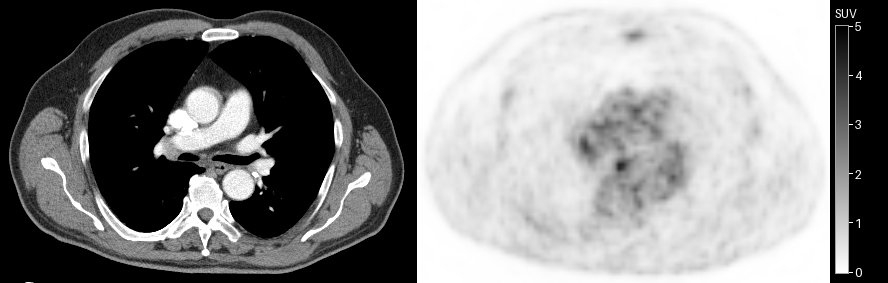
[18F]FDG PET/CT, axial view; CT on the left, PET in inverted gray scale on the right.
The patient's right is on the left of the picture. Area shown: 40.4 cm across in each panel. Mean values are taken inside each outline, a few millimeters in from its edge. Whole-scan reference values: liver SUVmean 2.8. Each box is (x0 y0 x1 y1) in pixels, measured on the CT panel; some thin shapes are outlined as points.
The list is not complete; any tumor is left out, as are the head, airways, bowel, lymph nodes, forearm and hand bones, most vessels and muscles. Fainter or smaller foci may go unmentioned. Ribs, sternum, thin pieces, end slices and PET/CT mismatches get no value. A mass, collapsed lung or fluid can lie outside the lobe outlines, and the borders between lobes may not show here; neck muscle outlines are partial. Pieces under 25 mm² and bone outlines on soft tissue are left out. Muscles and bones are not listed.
The slice passes through the chest.
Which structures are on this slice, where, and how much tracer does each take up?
The left lower lobe is at (229 174 313 237), SUVmean 0.7, well below the liver. Right lower lobe (118 162 202 232): SUVmean 0.8, well below the liver. The left upper lobe is at (211 37 333 196), SUVmean 0.5, well below the liver. The right upper lobe is at (89 40 207 216), SUVmean 0.5, well below the liver. Aorta (186 88 218 123) and (223 170 253 200): SUVmean 1.8, below the liver. Pulmonary artery (171 90 250 149) and (260 162 270 172): SUVmean 2.0, below the liver.
A focus of increased uptake lies in the chest, near the midline, next to the right lower lobe, at (201 163 206 169); peak SUV 4.3 in this picture.